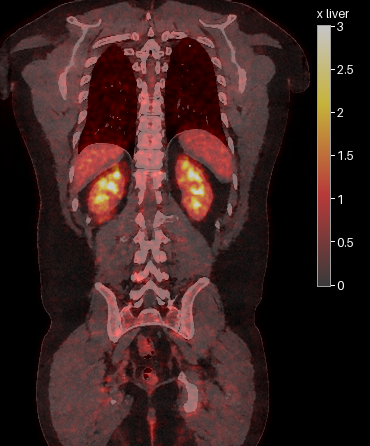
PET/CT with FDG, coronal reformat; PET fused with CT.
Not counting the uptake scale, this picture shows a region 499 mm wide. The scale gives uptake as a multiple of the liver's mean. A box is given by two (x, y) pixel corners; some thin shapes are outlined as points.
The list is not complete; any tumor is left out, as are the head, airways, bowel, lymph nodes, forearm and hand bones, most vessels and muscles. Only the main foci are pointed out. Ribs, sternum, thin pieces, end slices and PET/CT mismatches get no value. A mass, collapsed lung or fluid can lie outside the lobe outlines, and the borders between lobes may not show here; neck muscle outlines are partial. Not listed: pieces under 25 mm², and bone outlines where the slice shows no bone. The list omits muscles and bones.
The plane lies in the back part of the trunk.
Anatomy and uptake:
Left kidney: (175, 159)-(211, 218); mean uptake 1.7 times the liver's
Right kidney: (88, 170)-(122, 213); mean uptake 1.9 times the liver's
Liver: (74, 142)-(122, 190); here 0.9 times the whole liver's mean
Left lower lobe: (165, 37)-(225, 141); mean uptake 0.3 times the liver's
Right lower lobe: (79, 60)-(135, 154); mean uptake 0.4 times the liver's
Right upper lobe: (91, 45)-(126, 73); mean uptake 0.5 times the liver's
Spleen: (179, 129)-(234, 180); mean uptake 0.8 times the liver's
Increased uptake in or close to the left kidney lies at (187, 169)-(201, 181), (190, 186)-(203, 194) and (192, 197)-(200, 208); brightest of these: peak over 3 x liver, where the scale ends. Increased uptake in or close to the right kidney lies at (95, 195)-(107, 203), (98, 179)-(117, 193) and (109, 169)-(118, 178); highest among them: peak over 3 x liver, where the scale ends.